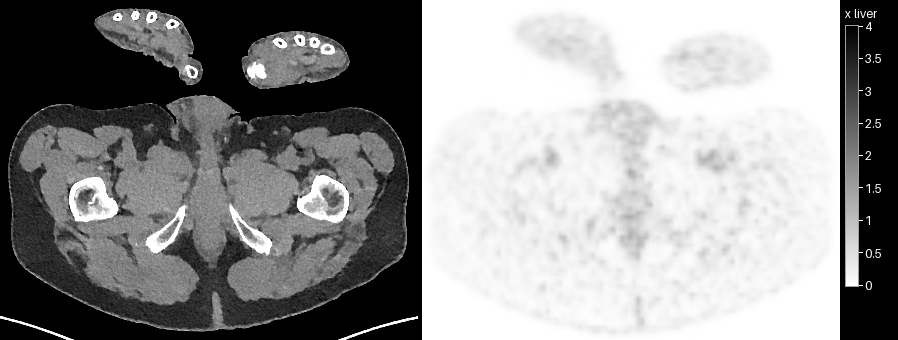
[18F]FDG PET/CT, axial view; CT on the left, PET in inverted gray scale on the right.
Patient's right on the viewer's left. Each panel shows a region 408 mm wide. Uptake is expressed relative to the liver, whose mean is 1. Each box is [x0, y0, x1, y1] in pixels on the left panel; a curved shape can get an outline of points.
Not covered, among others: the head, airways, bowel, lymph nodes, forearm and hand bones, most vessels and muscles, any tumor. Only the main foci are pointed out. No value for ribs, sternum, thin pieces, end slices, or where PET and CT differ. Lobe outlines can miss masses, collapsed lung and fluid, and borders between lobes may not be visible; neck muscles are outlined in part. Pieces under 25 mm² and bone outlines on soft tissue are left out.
Pelvic level.
Anatomy and uptake:
Left gluteus maximus: [231, 234, 358, 299]; mean uptake 0.2 times the liver's
Right gluteus maximus: [62, 236, 193, 301]; mean uptake 0.2 times the liver's
Left inferior pubic (ischiopubic) ramus and ischium: outline 230,203 248,226 260,231 272,242 267,255 254,250 242,239 228,210; mean uptake 0.5 times the liver's
Right inferior pubic (ischiopubic) ramus and ischium: outline 184,203 183,221 175,238 164,249 151,252 145,245 147,237 169,223; mean uptake 0.4 times the liver's
Left femur: [298, 173, 348, 221]; mean uptake 0.3 times the liver's
Right femur: [68, 175, 116, 221]; mean uptake 0.3 times the liver's